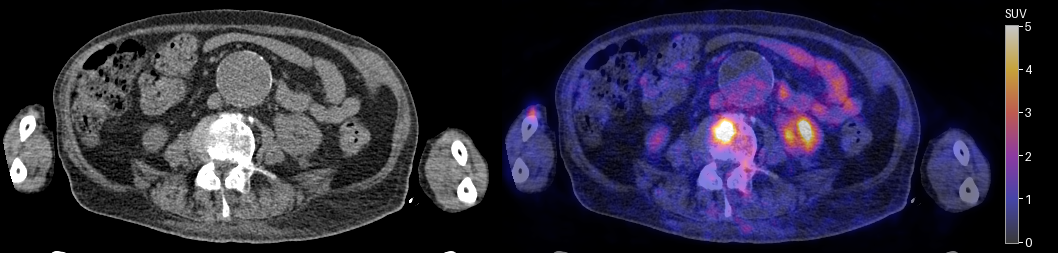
PET/CT with FDG, axial view; CT on the left, PET fused with CT on the right.
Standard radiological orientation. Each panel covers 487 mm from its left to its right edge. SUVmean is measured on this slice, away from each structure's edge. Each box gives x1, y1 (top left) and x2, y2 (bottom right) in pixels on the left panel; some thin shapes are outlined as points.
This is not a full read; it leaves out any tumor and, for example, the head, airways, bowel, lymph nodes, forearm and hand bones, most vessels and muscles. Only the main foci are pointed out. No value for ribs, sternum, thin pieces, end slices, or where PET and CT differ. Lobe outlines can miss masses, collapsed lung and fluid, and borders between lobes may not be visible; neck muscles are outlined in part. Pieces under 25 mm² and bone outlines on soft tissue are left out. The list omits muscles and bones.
Abdominal level.
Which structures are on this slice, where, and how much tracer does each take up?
On this slice:
Left kidney: x1=277 y1=115 x2=322 y2=154; SUVmean 3.7
Right kidney: x1=143 y1=126 x2=166 y2=151
Aorta: x1=217 y1=52 x2=271 y2=106; SUVmean 1.1
Inferior vena cava: x1=208 y1=93 x2=220 y2=108
Increased uptake in or close to the left kidney lies at x1=284 y1=132 x2=289 y2=137 and x1=296 y1=119 x2=310 y2=143; brightest of these: peak above SUV 5, the top of the scale.
Focal uptake in the spine, at x1=212 y1=120 x2=232 y2=142: peak above SUV 5, the top of the scale.